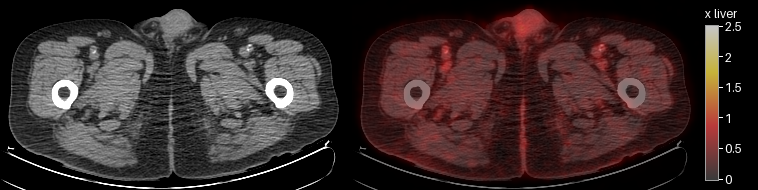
18F-FDG PET/CT, axial slice; left: CT; right: fused PET/CT.
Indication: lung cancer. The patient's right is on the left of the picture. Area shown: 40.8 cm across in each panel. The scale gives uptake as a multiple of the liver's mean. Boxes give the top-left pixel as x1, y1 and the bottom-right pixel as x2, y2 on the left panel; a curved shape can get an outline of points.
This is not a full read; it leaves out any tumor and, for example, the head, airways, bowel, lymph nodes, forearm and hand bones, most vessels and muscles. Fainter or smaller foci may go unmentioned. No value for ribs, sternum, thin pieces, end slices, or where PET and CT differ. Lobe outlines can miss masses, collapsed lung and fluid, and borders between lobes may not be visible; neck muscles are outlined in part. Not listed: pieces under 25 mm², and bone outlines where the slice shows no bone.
Upper thighs.
| Structure | Location | Uptake |
|---|---|---|
| left gluteus maximus | x1=213 y1=116 x2=288 y2=158 | mean uptake 0.3 times the liver's |
| right gluteus maximus | x1=56 y1=122 x2=130 y2=163 | mean uptake 0.3 times the liver's |
| left femur | x1=265 y1=78 x2=293 y2=107 | mean uptake 0.2 times the liver's |
| right femur | x1=52 y1=79 x2=77 y2=109 | mean uptake 0.2 times the liver's |